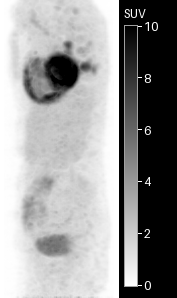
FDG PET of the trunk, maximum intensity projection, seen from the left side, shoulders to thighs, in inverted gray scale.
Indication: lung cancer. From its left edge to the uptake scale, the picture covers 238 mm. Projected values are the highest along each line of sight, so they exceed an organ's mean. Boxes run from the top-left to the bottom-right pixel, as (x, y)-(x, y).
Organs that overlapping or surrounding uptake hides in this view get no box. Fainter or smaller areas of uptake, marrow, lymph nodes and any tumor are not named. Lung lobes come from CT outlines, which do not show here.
Visible uptake, head to foot:
Heart: (21, 37)-(82, 107); peak over SUV 10, where the scale ends
Liver: (21, 89)-(92, 167); projected value about SUV 2.2
Urinary bladder: (33, 231)-(77, 258); peak SUV 6.0 in this picture
Kidney region: (45, 132)-(85, 175); peak SUV 2.8 in this picture
A focus of increased uptake lies at the level of the chest, at (77, 57)-(98, 80); peak SUV 7.9 in this picture. Focal uptake at the level of the chest, at (61, 40)-(74, 55): peak SUV 7.2 in this picture. There is a focus of increased uptake at the level of the chest (peak SUV 3.2 in this picture), at (29, 13)-(42, 30). Focal uptake at the level of the chest, at (71, 8)-(78, 15): peak SUV 3.1 in this picture. There is a focus of increased uptake at the level of the chest (peak SUV 3.1 in this picture), at (85, 40)-(92, 47).
Further areas of uptake project over the abdomen or pelvis at (43, 177)-(53, 188) and (25, 202)-(33, 208); brightest of these: peak SUV 4.8 in this picture.